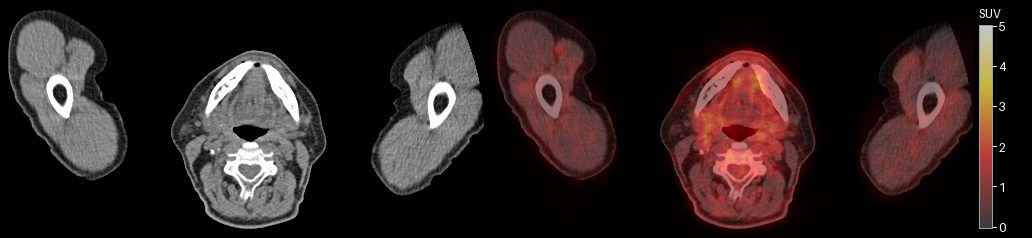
PET/CT with FDG, axial view; CT on the left, PET fused with CT on the right.
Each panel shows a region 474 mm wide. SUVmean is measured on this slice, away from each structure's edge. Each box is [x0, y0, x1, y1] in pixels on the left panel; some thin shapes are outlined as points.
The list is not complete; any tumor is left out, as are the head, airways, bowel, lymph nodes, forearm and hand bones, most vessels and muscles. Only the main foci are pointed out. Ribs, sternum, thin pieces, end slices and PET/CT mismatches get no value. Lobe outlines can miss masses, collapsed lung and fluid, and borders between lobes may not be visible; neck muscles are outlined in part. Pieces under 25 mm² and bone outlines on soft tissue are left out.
Level of the upper cervical spine.
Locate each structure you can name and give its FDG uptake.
On this slice:
- Left humerus: [428, 81, 455, 128]; SUVmean 0.5
- Right humerus: [47, 74, 72, 118]; SUVmean 0.4
- Cervical vertebrae (parts of two levels): [244, 142, 256, 147] and [224, 150, 276, 198]; SUVmean 1.8